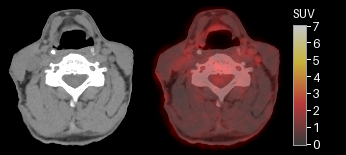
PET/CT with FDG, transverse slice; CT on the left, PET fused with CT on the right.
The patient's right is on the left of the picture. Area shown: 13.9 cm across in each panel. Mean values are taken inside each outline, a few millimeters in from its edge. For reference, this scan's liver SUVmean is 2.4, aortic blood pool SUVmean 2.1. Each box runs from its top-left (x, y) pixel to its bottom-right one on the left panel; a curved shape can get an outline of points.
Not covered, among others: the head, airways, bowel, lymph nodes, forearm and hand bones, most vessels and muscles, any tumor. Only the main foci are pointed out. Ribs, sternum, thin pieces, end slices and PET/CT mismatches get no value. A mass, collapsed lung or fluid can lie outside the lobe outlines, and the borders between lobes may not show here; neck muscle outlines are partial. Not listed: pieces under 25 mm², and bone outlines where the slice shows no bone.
Level of the middle cervical spine.
| Structure | Location | Uptake |
|---|---|---|
| cervical vertebra | (46, 55) to (104, 100) | SUVmean about 1.8 |